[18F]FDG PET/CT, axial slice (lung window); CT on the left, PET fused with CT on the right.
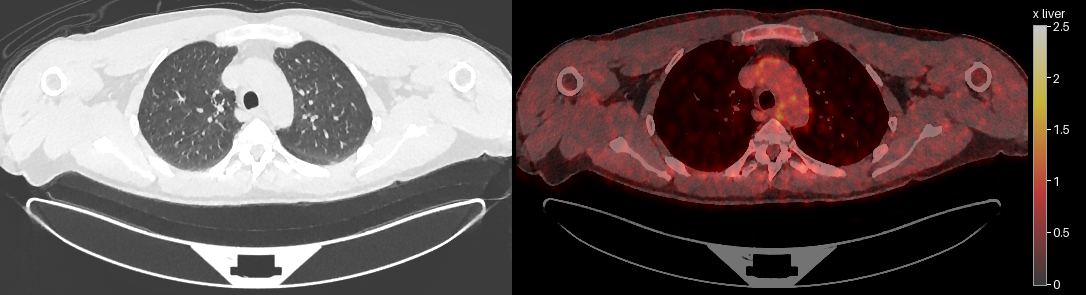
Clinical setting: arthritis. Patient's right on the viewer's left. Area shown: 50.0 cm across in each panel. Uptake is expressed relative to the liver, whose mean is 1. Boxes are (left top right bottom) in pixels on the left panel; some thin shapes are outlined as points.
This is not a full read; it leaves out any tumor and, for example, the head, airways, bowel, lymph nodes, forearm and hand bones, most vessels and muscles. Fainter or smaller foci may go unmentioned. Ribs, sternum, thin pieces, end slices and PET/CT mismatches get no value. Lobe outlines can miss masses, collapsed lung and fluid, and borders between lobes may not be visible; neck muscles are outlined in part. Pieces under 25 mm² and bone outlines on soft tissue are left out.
The slice passes through the chest.
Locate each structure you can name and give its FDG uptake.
| Structure | Location | Uptake |
|---|---|---|
| left lower lobe | (285 148 332 166) | - |
| left upper lobe | (273 39 372 163) | mean uptake 0.2 times the liver's |
| right upper lobe | (136 39 241 170) | mean uptake 0.2 times the liver's |
| aorta | (242 58 292 126) | mean uptake 0.8 times the liver's |
| left deep back muscles | (261 168 294 187) | mean uptake 0.5 times the liver's |
| right deep back muscles | (223 168 250 188) | mean uptake 0.6 times the liver's |
| left humerus | (450 62 475 92) | mean uptake 0.4 times the liver's |
| right humerus | (40 67 66 95) | mean uptake 0.3 times the liver's |
| left scapula | outline 411,125 424,127 423,135 408,138 383,164 358,176 358,171 362,168 372,167 389,156 | - |
| right scapula | outline 101,137 106,137 112,147 130,164 140,170 149,171 152,179 130,169 122,159 112,153 98,152 93,144 | - |
| sternum | (225 24 289 41) | - |
| vertebrae (parts of two levels) | (241 121 272 139) and outline 247,144 252,144 249,153 254,161 251,164 242,164 231,176 227,176 227,168 238,161 241,147 and outline 262,144 269,145 274,158 278,162 286,162 291,167 291,172 284,172 272,164 269,159 265,159 261,163 261,157 264,153 and (252 165 263 181) | - |
| right ribs | (151 48 168 71) and (131 114 137 134) and outline 236,140 239,148 220,175 204,176 204,173 226,157 and (147 156 170 175) | - |
| left ribs | (349 63 365 84) and (372 115 380 130) and outline 276,140 292,157 327,169 330,175 309,175 293,168 274,149 and (358 143 371 161) | - |